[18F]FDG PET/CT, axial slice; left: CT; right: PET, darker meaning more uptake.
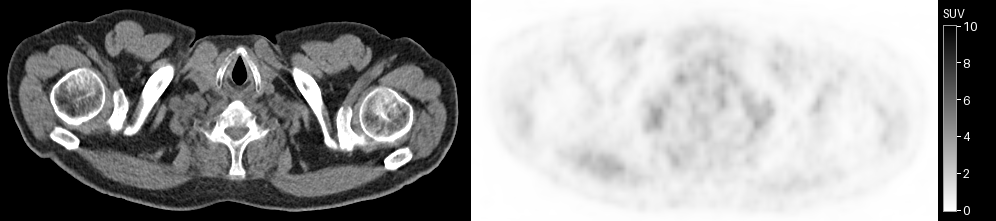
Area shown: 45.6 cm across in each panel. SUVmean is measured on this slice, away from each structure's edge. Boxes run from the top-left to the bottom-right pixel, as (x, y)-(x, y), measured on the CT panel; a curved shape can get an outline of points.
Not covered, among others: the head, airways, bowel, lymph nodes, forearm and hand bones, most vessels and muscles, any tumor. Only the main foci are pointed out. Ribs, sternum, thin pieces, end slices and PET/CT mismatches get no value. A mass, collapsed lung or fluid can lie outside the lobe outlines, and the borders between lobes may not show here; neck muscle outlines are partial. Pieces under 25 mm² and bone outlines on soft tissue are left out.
The slice passes through the lower neck.
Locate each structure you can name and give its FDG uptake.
Left deep back muscles (part), (246, 141)-(274, 172), SUVmean about 1.3. Right deep back muscles (part) (194, 142)-(227, 171): SUVmean about 1.7. The left clavicle is at outline (294, 68) (308, 74) (316, 84) (326, 131) (338, 148) (326, 142) (318, 117) (294, 79), SUVmean about 0.7. Right clavicle, outline (168, 65) (173, 67) (172, 77) (139, 128) (131, 134) (124, 134) (124, 128) (137, 119) (149, 79) (158, 69), SUVmean about 0.8. Left humerus (358, 87)-(412, 143): SUVmean about 0.4. The right humerus is at (51, 68)-(105, 126), SUVmean about 0.5. Left scapula (336, 108)-(375, 151) and (385, 147)-(411, 169): SUVmean about 0.7. Right scapula, (92, 91)-(127, 133) and (51, 127)-(78, 149), SUVmean about 0.8. Cervical vertebra outline (235, 104) (241, 104) (254, 115) (254, 122) (259, 126) (275, 121) (278, 124) (274, 130) (244, 144) (240, 155) (243, 176) (230, 174) (232, 152) (226, 143) (209, 139) (193, 128) (198, 121) (214, 128) (216, 117): SUVmean about 1.5.
A focus of increased uptake lies in the lower neck, far right of the midline, at (176, 106)-(191, 127); peak SUV 4.0 in this picture. Focal uptake in the lower neck, far left of the midline, at (283, 114)-(291, 128): peak SUV 3.5 in this picture. Focal uptake in the lower neck, left of the midline, next to the spine, at (248, 95)-(253, 107): peak SUV 3.3 in this picture. Focal uptake in the right arm or shoulder, at (129, 158)-(151, 172): peak SUV 3.2 in this picture. There is a focus of increased uptake in the lower neck, left of the midline, in front of the spine (peak SUV 3.0 in this picture), at (246, 61)-(253, 74). A focus of increased uptake lies in the lower neck, far left of the midline, at (277, 105)-(281, 112); peak SUV 2.7 in this picture.